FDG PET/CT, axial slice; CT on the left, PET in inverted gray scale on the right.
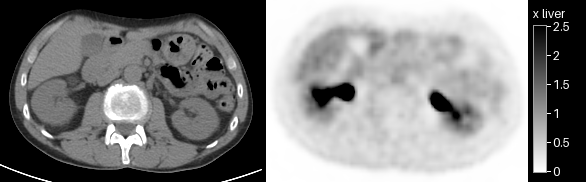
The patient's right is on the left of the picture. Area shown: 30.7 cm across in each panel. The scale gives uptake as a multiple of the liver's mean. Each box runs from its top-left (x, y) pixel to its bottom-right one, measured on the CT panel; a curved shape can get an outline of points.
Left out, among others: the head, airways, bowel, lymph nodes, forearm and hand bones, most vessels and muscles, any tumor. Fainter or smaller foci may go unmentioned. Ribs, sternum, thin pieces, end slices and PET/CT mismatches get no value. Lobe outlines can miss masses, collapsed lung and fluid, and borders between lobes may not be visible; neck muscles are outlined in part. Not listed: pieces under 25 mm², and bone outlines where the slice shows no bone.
Abdomen.
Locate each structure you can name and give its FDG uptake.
Gallbladder, (81, 33) to (103, 56), mean uptake 0.3 times the liver's. The left kidney is at (171, 98) to (218, 139), mean uptake 1.2 times the liver's. Right kidney, (32, 80) to (76, 124), mean uptake 1.8 times the liver's. Liver outline (81, 21) (90, 22) (102, 31) (115, 29) (118, 33) (84, 34) (80, 44) (81, 61) (76, 70) (50, 76) (29, 88) (28, 79) (33, 63) (52, 35) (61, 27) and (127, 26) to (169, 41): here 1.0 times the whole liver's mean. The pancreas is at (101, 44) to (144, 67), mean uptake 0.7 times the liver's. Stomach, (159, 34) to (194, 62), mean uptake 0.8 times the liver's. Aorta (124, 65) to (141, 82): mean uptake 0.9 times the liver's. The inferior vena cava is at (96, 67) to (118, 85), mean uptake 0.7 times the liver's. Left deep back muscles (131, 139) to (190, 166): mean uptake 0.4 times the liver's. The right deep back muscles are at (64, 136) to (119, 165), mean uptake 0.4 times the liver's. The left psoas is at (151, 99) to (165, 130), mean uptake 0.3 times the liver's. Right psoas (83, 94) to (100, 126): mean uptake 0.5 times the liver's. Vertebrae (parts of two levels): (104, 86) to (145, 119) and (105, 125) to (113, 144) and (136, 126) to (145, 143) and outline (114, 133) (124, 140) (137, 135) (141, 142) (141, 144) (132, 143) (130, 145) (127, 151) (127, 163) (122, 161) (121, 146) (117, 142) (111, 142). The right ribs are at (22, 74) to (25, 85) and (23, 105) to (28, 118) and (42, 130) to (51, 137). Left ribs: (238, 86) to (242, 96) and (231, 118) to (237, 129) and (207, 141) to (216, 147).
Increased uptake in or close to the left kidney lies at (164, 92) to (194, 120); peak above 2.5 times the liver's mean, the top of the scale. On PET there is increased uptake at (45, 83) to (88, 107), in or next to the right kidney (peak above 2.5 times the liver's mean, the top of the scale).